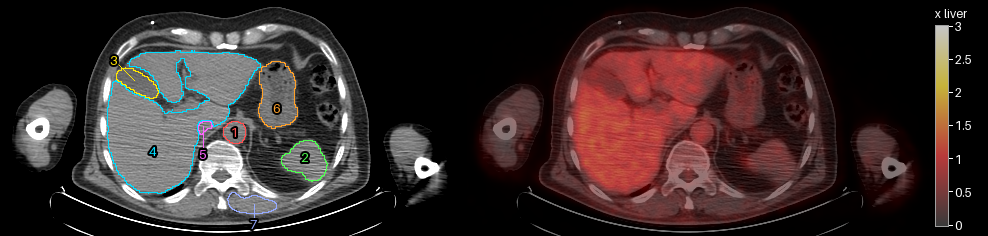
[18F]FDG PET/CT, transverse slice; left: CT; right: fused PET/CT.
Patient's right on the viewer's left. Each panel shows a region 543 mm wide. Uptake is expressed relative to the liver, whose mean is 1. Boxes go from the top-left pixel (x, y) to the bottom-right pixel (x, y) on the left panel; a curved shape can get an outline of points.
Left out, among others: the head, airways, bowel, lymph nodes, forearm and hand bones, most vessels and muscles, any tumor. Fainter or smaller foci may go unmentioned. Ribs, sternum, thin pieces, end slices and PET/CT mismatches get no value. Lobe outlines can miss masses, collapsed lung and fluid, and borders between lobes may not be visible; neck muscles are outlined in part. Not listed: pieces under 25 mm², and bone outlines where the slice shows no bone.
The slice passes through the abdomen.
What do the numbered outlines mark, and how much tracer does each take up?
1: aorta, mean uptake 0.8 times the liver's
2: spleen, mean uptake 0.5 times the liver's
3: gallbladder, mean uptake 0.7 times the liver's
4: liver, mean uptake on this slice 1.0 times the whole liver's mean
5: inferior vena cava
6: stomach, mean uptake 0.5 times the liver's
7: left deep back muscles, mean uptake 0.2 times the liver's
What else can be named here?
Right lower lobe: (166, 186) to (180, 194)
Portal and splenic vein: (172, 98) to (198, 111) and (276, 136) to (280, 140)
Right deep back muscles: (173, 192) to (216, 213); mean uptake 0.4 times the liver's
Left humerus: (415, 157) to (437, 177); mean uptake 0.1 times the liver's
Right humerus: (27, 117) to (49, 139); mean uptake 0.2 times the liver's
Sternum: (220, 44) to (235, 48)
Vertebrae (parts of two levels): (195, 141) to (248, 195) and (218, 197) to (225, 208); mean uptake 0.5 times the liver's
Right ribs: (116, 41) to (131, 58) and (103, 79) to (109, 100) and (101, 117) to (105, 135) and (104, 151) to (112, 169) and (122, 185) to (143, 200) and (165, 188) to (189, 202)
Left ribs: (321, 43) to (335, 63) and (338, 79) to (344, 97) and (342, 113) to (346, 131) and (334, 147) to (343, 166) and outline (243, 170) (249, 179) (275, 194) (276, 197) (270, 197) (255, 191) (251, 184) (243, 179) and (297, 182) to (324, 200)